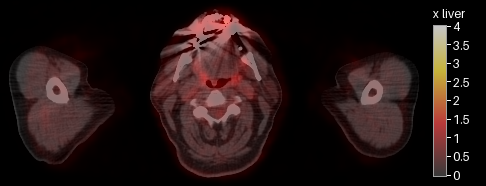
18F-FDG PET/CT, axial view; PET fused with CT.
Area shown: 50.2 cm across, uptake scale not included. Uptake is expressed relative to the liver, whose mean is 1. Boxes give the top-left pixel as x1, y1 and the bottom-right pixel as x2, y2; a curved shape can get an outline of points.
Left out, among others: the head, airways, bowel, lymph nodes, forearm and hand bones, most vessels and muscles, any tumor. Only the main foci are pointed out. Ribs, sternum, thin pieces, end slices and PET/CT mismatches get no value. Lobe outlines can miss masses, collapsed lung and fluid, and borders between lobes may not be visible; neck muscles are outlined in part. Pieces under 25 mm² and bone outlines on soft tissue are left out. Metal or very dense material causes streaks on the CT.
Level of the upper cervical spine.
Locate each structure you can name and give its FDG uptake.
The left humerus is at x1=361 y1=80 x2=382 y2=104, mean uptake 0.4 times the liver's. Right humerus, x1=47 y1=77 x2=67 y2=103, mean uptake 0.4 times the liver's. Cervical vertebrae (parts of two levels) at x1=209 y1=91 x2=222 y2=104 and x1=235 y1=97 x2=240 y2=101 and x1=191 y1=99 x2=195 y2=104 and x1=229 y1=105 x2=238 y2=113 and x1=194 y1=107 x2=205 y2=117 and x1=217 y1=108 x2=234 y2=121 and x1=201 y1=112 x2=213 y2=122.
Focal uptake at the level of the upper neck, over 4 cm in front of the spine, at x1=222 y1=19 x2=228 y2=25: peak uptake 1.6 times the liver's mean.